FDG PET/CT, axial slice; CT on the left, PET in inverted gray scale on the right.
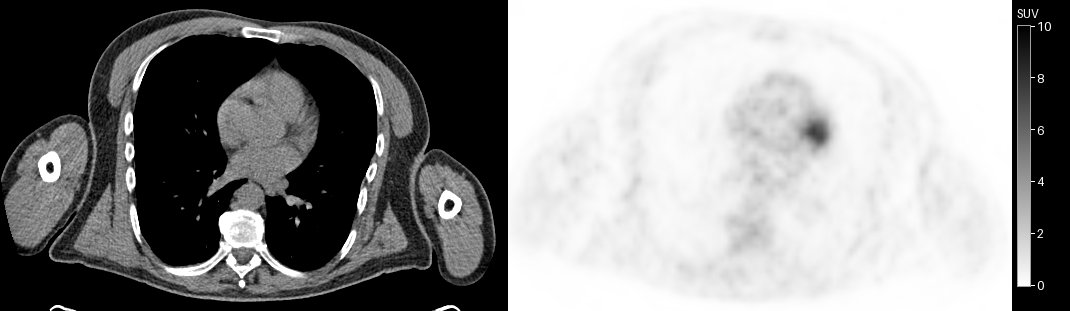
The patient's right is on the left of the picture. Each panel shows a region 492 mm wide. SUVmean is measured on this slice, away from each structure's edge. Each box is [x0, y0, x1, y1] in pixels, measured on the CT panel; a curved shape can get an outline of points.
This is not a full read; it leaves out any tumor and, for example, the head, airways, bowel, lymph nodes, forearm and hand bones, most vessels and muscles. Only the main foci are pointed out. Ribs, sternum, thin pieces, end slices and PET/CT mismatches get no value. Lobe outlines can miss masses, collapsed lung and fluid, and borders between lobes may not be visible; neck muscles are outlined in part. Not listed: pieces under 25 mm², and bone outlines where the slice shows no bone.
Thoracic level.
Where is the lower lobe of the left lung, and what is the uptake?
At [266, 172, 357, 271]; mean SUV 0.5.
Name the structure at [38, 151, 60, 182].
Right humerus, mean SUV 0.6.
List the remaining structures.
Sternum: [243, 27, 280, 41]
Left ribs: [372, 81, 382, 114] and [375, 135, 382, 155] and [366, 164, 376, 181] and [357, 190, 365, 214] and [340, 232, 354, 258] and [260, 244, 297, 275]
Upper lobe of the left lung: [277, 44, 376, 191]; mean SUV 0.3
Aorta: [237, 104, 279, 137] and [237, 184, 263, 209]; mean SUV 1.6
Vertebrae (parts of two levels): [223, 224, 260, 249] and [226, 255, 234, 263] and [251, 256, 259, 263] and [228, 262, 259, 277]
Lower lobe of the right lung: [135, 152, 243, 264]; mean SUV 0.4
Left paraspinal muscles: [248, 269, 288, 288]; mean SUV 0.8
Right ribs: [134, 45, 165, 91] and [124, 113, 133, 134] and [126, 144, 133, 160] and [126, 168, 134, 191] and [131, 205, 140, 241] and outline 222,243 225,248 224,257 202,273 177,274 167,269 187,269 202,265 216,255
Upper lobe of the right lung: [143, 35, 276, 92]; mean SUV 0.2
Right paraspinal muscles: [204, 267, 236, 284]; mean SUV 1.3
Left atrium: [232, 141, 297, 180]; mean SUV 1.6
Right atrium: [215, 87, 247, 143]; mean SUV 1.5
Left humerus: [438, 190, 461, 218]; mean SUV 0.5
Right ventricle: [255, 71, 305, 117]; mean SUV 1.6
Middle lobe of the right lung: [134, 73, 227, 172]; mean SUV 0.3